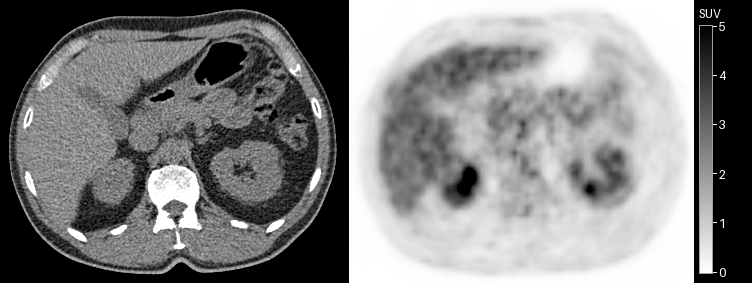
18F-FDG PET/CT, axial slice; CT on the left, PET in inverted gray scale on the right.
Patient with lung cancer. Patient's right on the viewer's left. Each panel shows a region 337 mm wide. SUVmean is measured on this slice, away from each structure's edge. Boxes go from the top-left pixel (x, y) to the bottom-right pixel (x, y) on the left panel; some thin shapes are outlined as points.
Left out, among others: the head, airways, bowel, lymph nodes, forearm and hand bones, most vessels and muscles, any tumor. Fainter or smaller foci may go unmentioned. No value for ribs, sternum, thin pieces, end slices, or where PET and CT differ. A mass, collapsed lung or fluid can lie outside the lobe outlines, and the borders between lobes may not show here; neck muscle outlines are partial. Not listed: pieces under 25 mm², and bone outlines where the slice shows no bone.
The slice passes through the abdomen.
[{"structure": "left adrenal", "location": "(196, 133) to (209, 144)"}, {"structure": "gallbladder", "location": "outline (85, 86) (95, 89) (120, 111) (121, 121) (117, 125) (110, 124) (100, 107) (82, 98) (78, 89)", "uptake": "mean SUV 1.7"}, {"structure": "left kidney", "location": "(210, 140) to (282, 201)", "uptake": "mean SUV 2.9"}, {"structure": "right kidney", "location": "(92, 157) to (134, 204)", "uptake": "mean SUV 4.6"}, {"structure": "liver", "location": "(27, 40) to (205, 222)", "uptake": "mean SUV 2.8"}, {"structure": "pancreas", "location": "(149, 99) to (209, 124)", "uptake": "mean SUV 2.1"}, {"structure": "stomach with its contents", "location": "(158, 39) to (252, 102)", "uptake": "mean SUV 0.5"}, {"structure": "aorta", "location": "(161, 139) to (186, 162)", "uptake": "mean SUV 2.0"}, {"structure": "IVC", "location": "(129, 128) to (157, 150)", "uptake": "mean SUV 1.9"}, {"structure": "portal or splenic vein", "location": "(138, 116) to (160, 125) and (196, 123) to (203, 132)"}, {"structure": "left paraspinal muscles", "location": "(187, 219) to (262, 256)", "uptake": "mean SUV 0.6"}, {"structure": "right paraspinal muscles", "location": "(92, 223) to (172, 259)", "uptake": "mean SUV 0.6"}, {"structure": "vertebrae (parts of two levels)", "location": "(149, 165) to (200, 232) and (181, 217) to (191, 227) and (162, 219) to (172, 227) and (176, 237) to (183, 247)", "uptake": "mean SUV 1.9"}, {"structure": "right ribs", "location": "(41, 76) to (48, 85) and (24, 106) to (32, 127) and (25, 171) to (35, 195) and (110, 225) to (125, 233) and (67, 228) to (84, 239)"}, {"structure": "left ribs", "location": "(290, 65) to (300, 73) and (312, 97) to (320, 116) and (310, 168) to (320, 190) and (267, 219) to (283, 232) and (232, 220) to (246, 227)"}]
Increased uptake in or close to the left kidney lies at (237, 184) to (244, 193); peak above the display maximum of SUV 5. On PET there is increased uptake at (106, 167) to (127, 196), in or next to the right kidney (peak above the display maximum of SUV 5).